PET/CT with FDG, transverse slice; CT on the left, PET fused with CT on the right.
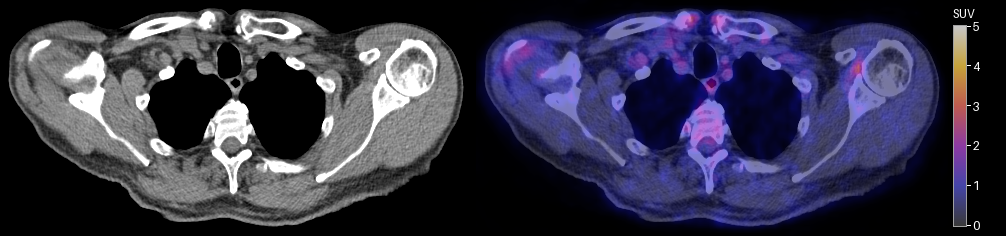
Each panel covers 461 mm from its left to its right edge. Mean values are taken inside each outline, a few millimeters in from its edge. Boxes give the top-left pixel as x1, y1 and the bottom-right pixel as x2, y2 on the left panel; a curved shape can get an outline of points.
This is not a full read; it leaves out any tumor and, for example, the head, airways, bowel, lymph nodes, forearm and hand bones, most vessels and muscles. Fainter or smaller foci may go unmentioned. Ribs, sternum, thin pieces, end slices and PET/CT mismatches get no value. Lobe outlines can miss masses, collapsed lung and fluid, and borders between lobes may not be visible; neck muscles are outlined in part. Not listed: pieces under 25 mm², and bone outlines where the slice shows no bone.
Lower neck and top of the chest.
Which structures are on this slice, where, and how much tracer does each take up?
| Structure | Location | Uptake |
|---|---|---|
| upper lobe of the left lung | x1=240 y1=53 x2=322 y2=157 | mean SUV 0.4 |
| upper lobe of the right lung | x1=149 y1=61 x2=228 y2=146 | mean SUV 0.4 |
| left paraspinal muscles | x1=239 y1=163 x2=268 y2=188 | mean SUV 0.7 |
| right paraspinal muscles | x1=189 y1=157 x2=225 y2=188 | mean SUV 0.6 |
| left clavicle | x1=241 y1=15 x2=299 y2=40 | mean SUV 1.1 |
| right clavicle | x1=131 y1=12 x2=214 y2=38 | mean SUV 0.7 |
| left humerus | x1=385 y1=40 x2=436 y2=96 | mean SUV 0.4 |
| left scapula | outline 382,74 397,92 409,98 408,101 376,125 357,155 318,181 320,174 328,173 355,153 367,138 374,116 373,91 and x1=361 y1=49 x2=379 y2=62 | mean SUV 0.9 |
| right scapula | outline 90,51 98,53 103,61 104,76 99,83 103,90 99,107 102,119 115,135 126,139 147,164 123,142 112,138 96,119 70,102 71,95 90,84 64,81 62,74 and x1=29 y1=40 x2=49 y2=72 | mean SUV 0.9 |
| vertebrae (parts of three levels) | x1=213 y1=100 x2=247 y2=122 and x1=214 y1=121 x2=247 y2=146 and outline 214,149 221,150 228,158 236,157 243,150 250,150 250,156 242,160 236,169 236,189 233,193 229,188 228,170 214,156 211,151 and x1=257 y1=164 x2=265 y2=169 | mean SUV 1.5 |
| right ribs | x1=160 y1=67 x2=173 y2=79 and x1=137 y1=95 x2=148 y2=109 and x1=207 y1=123 x2=214 y2=134 and x1=151 y1=140 x2=172 y2=154 | - |
| left ribs | x1=286 y1=58 x2=304 y2=69 and x1=317 y1=78 x2=333 y2=92 and x1=322 y1=117 x2=332 y2=137 and x1=263 y1=158 x2=301 y2=172 | - |